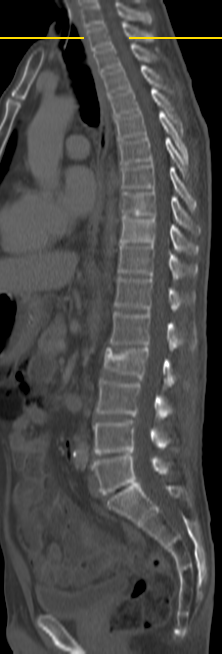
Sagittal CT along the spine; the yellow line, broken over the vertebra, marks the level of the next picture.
The line runs through the body of T2.
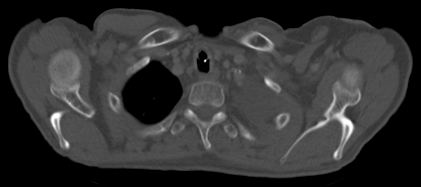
CT, axial slice, bone window.
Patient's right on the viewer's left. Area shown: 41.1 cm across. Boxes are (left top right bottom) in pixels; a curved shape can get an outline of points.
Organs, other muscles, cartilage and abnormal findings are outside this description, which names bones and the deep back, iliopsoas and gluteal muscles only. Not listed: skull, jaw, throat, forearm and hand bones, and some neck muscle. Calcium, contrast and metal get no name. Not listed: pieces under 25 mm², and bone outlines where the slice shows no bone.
Anatomy:
- T2: (189 81 223 107) and outline 223,115 225,115 223,121 216,122 208,129 206,139 209,142 209,147 204,147 200,129 190,121 189,117 209,122 213,117 222,117
- Part of T3: (224 125 237 136) and (170 122 183 133) and (184 109 195 116) and (215 112 223 116)
- Left rib 1: (264 76 280 92)
- Left rib 2: (275 113 289 128)
- Left rib 3: (237 123 253 139)
- Right rib 1: (127 57 149 74)
- Right rib 2: (109 92 120 111)
- Right rib 3: (143 114 175 134)
- Left clavicle: (239 31 274 52)
- Right clavicle: (138 28 180 50)
- Left humerus: (336 66 361 87)
- Right humerus: (48 49 81 88)
- Left scapula: outline 335,82 350,88 358,87 361,93 358,102 345,111 355,128 338,159 333,157 341,136 337,122 309,131 332,100 and (299 133 305 139)
- Right scapula: outline 75,83 79,83 79,94 94,112 90,117 71,109 63,114 60,129 69,145 64,148 49,121 50,116 63,107 61,100 51,92 50,85 66,89
- Left paraspinal muscles: (210 128 239 151)
- Right paraspinal muscles: (169 126 199 150)